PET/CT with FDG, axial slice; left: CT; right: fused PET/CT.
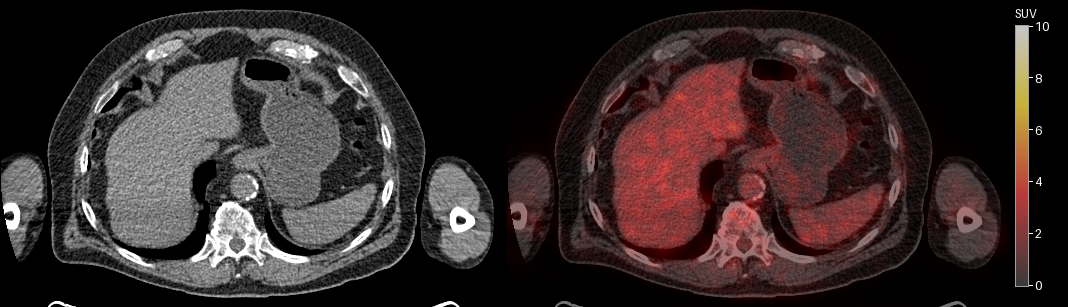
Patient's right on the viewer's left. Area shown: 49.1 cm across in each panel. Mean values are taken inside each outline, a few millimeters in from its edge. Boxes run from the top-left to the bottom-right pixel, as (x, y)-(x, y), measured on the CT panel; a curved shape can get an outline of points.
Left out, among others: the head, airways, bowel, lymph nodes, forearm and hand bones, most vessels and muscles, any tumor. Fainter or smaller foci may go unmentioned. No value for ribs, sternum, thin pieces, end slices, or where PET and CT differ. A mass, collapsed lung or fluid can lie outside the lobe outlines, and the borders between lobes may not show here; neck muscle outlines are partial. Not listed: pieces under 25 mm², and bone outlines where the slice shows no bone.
Level of the lung bases and upper abdomen.
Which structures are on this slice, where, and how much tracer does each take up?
Structures:
Liver: (106, 57)-(240, 247); SUVmean about 2.5
Left lower lobe: outline (266, 215) (270, 217) (271, 224) (284, 240) (298, 248) (319, 251) (297, 254) (278, 247) (266, 228)
Right lower lobe: outline (209, 162) (214, 162) (214, 174) (203, 189) (203, 202) (208, 206) (207, 228) (197, 251) (183, 258) (147, 258) (132, 251) (129, 248) (171, 248) (182, 243) (195, 230) (198, 217) (204, 210) (204, 203) (195, 194) (195, 171); SUVmean about 0.8, well below the liver
Right middle lobe: (104, 88)-(126, 110)
Spleen: (281, 183)-(376, 244); SUVmean about 1.9, below the liver
Stomach: (241, 57)-(340, 207); SUVmean about 0.9, well below the liver
Aorta: (231, 174)-(257, 199); SUVmean about 2.0, below the liver
Inferior vena cava: (189, 148)-(211, 162)
Left deep back muscles: (243, 260)-(305, 282); SUVmean about 0.8
Right deep back muscles: (177, 262)-(233, 282); SUVmean about 0.9
Left humerus: (450, 207)-(474, 232); SUVmean about 0.9
Right humerus: (3, 202)-(19, 229); SUVmean about 0.9
Vertebra: (209, 203)-(265, 265); SUVmean about 2.1
Right ribs: (95, 86)-(116, 111) and (81, 148)-(86, 173) and (83, 202)-(96, 228) and (191, 235)-(215, 260) and (118, 249)-(153, 267)
Left ribs: (346, 73)-(368, 96) and (381, 125)-(390, 148) and (383, 182)-(391, 207) and (341, 229)-(370, 251) and outline (262, 235) (278, 251) (307, 259) (292, 262) (262, 250) (259, 246)